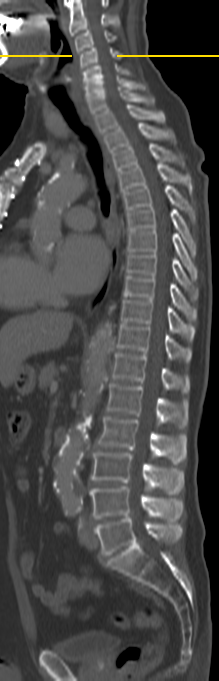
The yellow line on this side view shows where the following axial slice lies.
The slice is at C4.
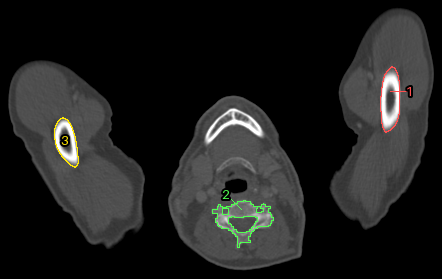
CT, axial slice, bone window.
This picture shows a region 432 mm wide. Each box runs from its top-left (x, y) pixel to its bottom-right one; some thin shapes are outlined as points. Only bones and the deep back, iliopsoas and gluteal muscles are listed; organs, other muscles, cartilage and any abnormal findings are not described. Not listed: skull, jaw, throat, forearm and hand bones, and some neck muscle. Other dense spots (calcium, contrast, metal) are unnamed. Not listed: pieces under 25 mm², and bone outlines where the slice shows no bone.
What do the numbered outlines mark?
1: left humerus
2: C4 vertebra
3: right humerus